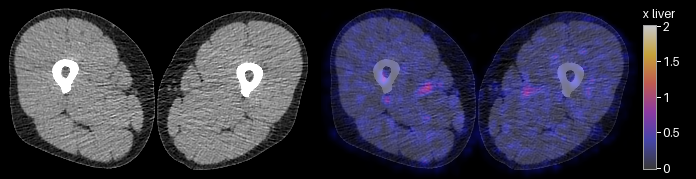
FDG PET/CT, axial slice; CT on the left, PET fused with CT on the right.
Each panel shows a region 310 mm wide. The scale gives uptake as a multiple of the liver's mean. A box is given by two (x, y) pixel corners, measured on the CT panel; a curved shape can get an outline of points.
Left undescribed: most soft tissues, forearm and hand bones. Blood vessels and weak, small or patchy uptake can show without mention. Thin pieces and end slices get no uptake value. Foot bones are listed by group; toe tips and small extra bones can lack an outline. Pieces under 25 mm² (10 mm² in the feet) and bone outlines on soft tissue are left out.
The slice passes through the thighs.
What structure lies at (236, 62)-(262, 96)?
Left femur, mean uptake 0.2 times the liver's.
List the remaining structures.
Right femur: (52, 59)-(78, 92); mean uptake 0.3 times the liver's